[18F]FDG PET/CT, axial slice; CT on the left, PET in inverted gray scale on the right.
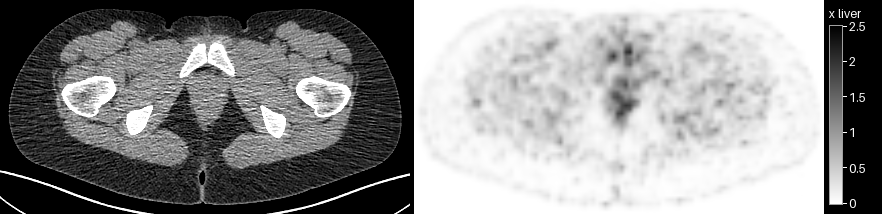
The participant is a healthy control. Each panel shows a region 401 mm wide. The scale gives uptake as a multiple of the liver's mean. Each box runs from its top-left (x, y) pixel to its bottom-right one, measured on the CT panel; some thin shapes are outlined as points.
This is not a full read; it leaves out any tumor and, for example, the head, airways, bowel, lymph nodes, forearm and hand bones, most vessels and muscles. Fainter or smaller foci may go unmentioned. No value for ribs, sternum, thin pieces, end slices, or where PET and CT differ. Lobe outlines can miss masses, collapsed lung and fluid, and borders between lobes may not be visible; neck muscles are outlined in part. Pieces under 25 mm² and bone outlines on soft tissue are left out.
Pelvic level.
| Structure | Location | Uptake |
|---|---|---|
| left gluteus maximus | (228, 120) to (344, 168) | about 0.3 x liver |
| right gluteus maximus | (65, 115) to (185, 164) | about 0.3 x liver |
| left iliopsoas muscle | (289, 55) to (310, 76) | about 0.4 x liver |
| right iliopsoas muscle | (103, 52) to (124, 74) | about 0.4 x liver |
| left pubis | (208, 40) to (234, 76) | about 1.3 x liver |
| left ischium | (260, 105) to (285, 138) | about 0.7 x liver |
| right ischium | (126, 105) to (153, 134) | about 0.7 x liver |
| right pubis | (180, 43) to (205, 78) | about 1.3 x liver |
| left femur | (296, 76) to (349, 117) | about 0.5 x liver |
| right femur | (62, 76) to (115, 116) | about 0.5 x liver |